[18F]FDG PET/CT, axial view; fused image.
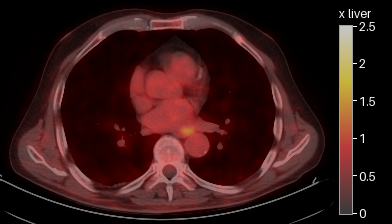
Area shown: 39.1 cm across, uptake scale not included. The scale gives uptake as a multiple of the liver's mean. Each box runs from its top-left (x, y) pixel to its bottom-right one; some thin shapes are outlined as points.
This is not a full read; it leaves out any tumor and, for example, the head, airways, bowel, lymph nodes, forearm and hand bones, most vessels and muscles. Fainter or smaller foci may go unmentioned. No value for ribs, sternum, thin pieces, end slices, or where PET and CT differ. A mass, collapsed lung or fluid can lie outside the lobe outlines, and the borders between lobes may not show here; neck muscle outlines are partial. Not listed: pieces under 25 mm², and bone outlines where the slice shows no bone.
The slice passes through the chest.
[{"structure": "left lower lobe", "location": "(190, 96) to (274, 185)", "uptake": "mean uptake 0.3 times the liver's"}, {"structure": "right lower lobe", "location": "(62, 100) to (158, 185)", "uptake": "mean uptake 0.3 times the liver's"}, {"structure": "right middle lobe", "location": "(62, 36) to (146, 116)", "uptake": "mean uptake 0.2 times the liver's"}, {"structure": "left upper lobe", "location": "(177, 29) to (271, 119)", "uptake": "mean uptake 0.2 times the liver's"}, {"structure": "right upper lobe", "location": "(112, 29) to (172, 53)"}, {"structure": "left atrium", "location": "(146, 99) to (193, 130)", "uptake": "mean uptake 0.8 times the liver's"}, {"structure": "right atrium", "location": "(127, 65) to (144, 103)", "uptake": "mean uptake 0.7 times the liver's"}, {"structure": "aorta", "location": "(147, 70) to (178, 96) and (185, 132) to (210, 158)", "uptake": "mean uptake 0.8 times the liver's"}, {"structure": "junction of the right ventricular outflow tract and the main pulmonary artery", "location": "(163, 51) to (195, 79)", "uptake": "mean uptake 0.6 times the liver's"}, {"structure": "left deep back muscles", "location": "(173, 186) to (203, 200)", "uptake": "mean uptake 0.3 times the liver's"}, {"structure": "right deep back muscles", "location": "(136, 185) to (165, 200)", "uptake": "mean uptake 0.3 times the liver's"}, {"structure": "left scapula", "location": "outline (306, 135) (308, 135) (308, 141) (300, 151) (293, 154) (283, 163) (276, 166) (273, 165) (283, 160) (288, 152)"}, {"structure": "right scapula", "location": "outline (28, 146) (31, 146) (49, 166) (66, 174) (58, 174) (45, 164) (36, 162) (30, 156) (27, 149)"}, {"structure": "sternum", "location": "(149, 17) to (185, 29)"}, {"structure": "vertebrae (parts of two levels)", "location": "(145, 138) to (194, 190) and (166, 185) to (171, 199)"}, {"structure": "right ribs", "location": "(76, 35) to (100, 59) and (53, 85) to (63, 109) and (57, 128) to (66, 154) and outline (152, 164) (155, 166) (153, 173) (139, 186) (122, 192) (122, 188) (141, 177) and outline (73, 167) (90, 181) (90, 186) (94, 191) (85, 187) (75, 178) (70, 170)"}, {"structure": "left ribs", "location": "(238, 40) to (262, 63) and (272, 87) to (281, 107) and (273, 120) to (281, 139) and (259, 151) to (275, 177) and outline (185, 164) (200, 179) (219, 186) (234, 187) (238, 191) (224, 192) (202, 186) (185, 173) (183, 169)"}]